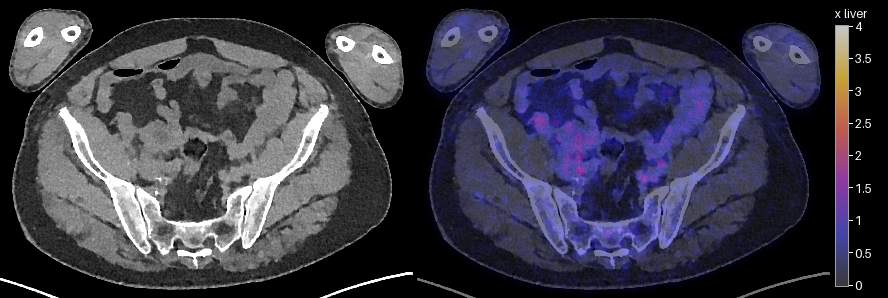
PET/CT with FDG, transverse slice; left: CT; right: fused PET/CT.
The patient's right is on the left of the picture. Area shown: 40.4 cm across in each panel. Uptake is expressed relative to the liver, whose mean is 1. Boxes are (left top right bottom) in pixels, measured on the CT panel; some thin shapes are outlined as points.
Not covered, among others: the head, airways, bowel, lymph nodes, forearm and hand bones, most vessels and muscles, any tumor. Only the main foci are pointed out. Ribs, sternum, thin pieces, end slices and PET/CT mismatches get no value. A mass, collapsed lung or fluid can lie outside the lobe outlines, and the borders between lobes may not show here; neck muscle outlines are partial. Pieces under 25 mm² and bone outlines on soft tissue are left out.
Pelvic level.
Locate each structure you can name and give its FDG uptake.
| Structure | Location | Uptake |
|---|---|---|
| left iliac artery | (241 161 247 171) | - |
| right iliac artery | (139 153 176 172) and (124 130 132 141) | - |
| left iliac vein | (228 167 244 180) | - |
| right iliac vein | (139 161 158 178) | - |
| left deep back muscles | (213 255 229 263) | - |
| right deep back muscles | (162 253 187 263) | - |
| left gluteus maximus | outline 325,198 335,199 335,209 300,243 267,262 248,263 245,260 245,256 271,233 | mean uptake 0.2 times the liver's |
| right gluteus maximus | outline 45,193 129,241 136,250 140,265 122,265 82,245 45,211 42,205 | mean uptake 0.2 times the liver's |
| left gluteus medius | outline 336,127 343,130 347,139 344,180 270,222 268,216 276,196 319,160 | mean uptake 0.2 times the liver's |
| right gluteus medius | outline 47,129 52,130 70,166 109,199 115,213 112,218 102,217 42,185 39,141 | mean uptake 0.2 times the liver's |
| left gluteus minimus | outline 325,118 330,118 332,121 332,129 317,157 312,163 308,163 308,156 313,151 319,127 | - |
| right gluteus minimus | outline 56,121 63,124 76,154 98,181 91,180 68,158 53,131 | mean uptake 0.2 times the liver's |
| left iliopsoas | (244 107 313 175) | mean uptake 0.3 times the liver's |
| right iliopsoas | (77 112 135 177) | mean uptake 0.2 times the liver's |
| left ilium | outline 321,104 327,107 327,114 318,127 312,151 298,168 278,182 260,234 252,245 244,248 242,232 250,186 256,179 280,169 293,157 | mean uptake 0.5 times the liver's |
| right ilium | outline 64,107 84,130 93,155 117,178 130,182 135,189 133,195 143,216 149,251 142,252 128,237 107,184 85,165 74,149 70,130 59,114 | mean uptake 0.5 times the liver's |
| sacrum | (137 187 249 265) | mean uptake 0.6 times the liver's |